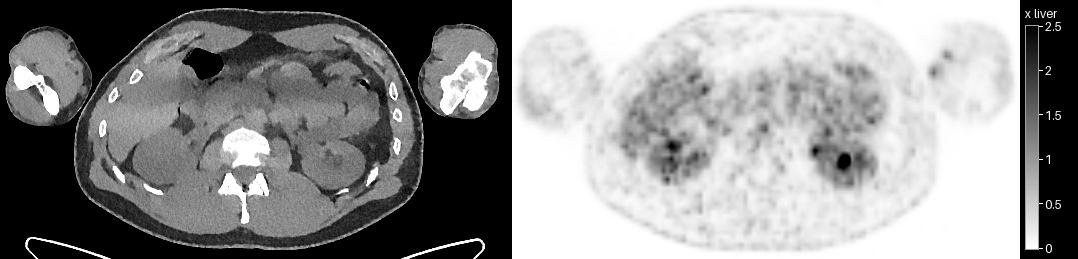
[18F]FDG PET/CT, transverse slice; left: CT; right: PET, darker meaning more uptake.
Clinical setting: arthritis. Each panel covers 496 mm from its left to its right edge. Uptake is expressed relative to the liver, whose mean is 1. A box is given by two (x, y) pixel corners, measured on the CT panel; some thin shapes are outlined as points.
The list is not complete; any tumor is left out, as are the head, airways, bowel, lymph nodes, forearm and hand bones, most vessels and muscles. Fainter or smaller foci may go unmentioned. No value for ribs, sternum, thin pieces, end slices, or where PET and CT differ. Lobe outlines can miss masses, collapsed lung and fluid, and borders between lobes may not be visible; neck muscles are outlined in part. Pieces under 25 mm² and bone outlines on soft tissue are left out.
The slice passes through the abdomen.
[{"structure": "gallbladder", "location": "(181, 69)-(192, 90)"}, {"structure": "left kidney", "location": "(302, 141)-(364, 186)", "uptake": "mean uptake 1.2 times the liver's"}, {"structure": "right kidney", "location": "(133, 129)-(180, 176)", "uptake": "mean uptake 1.4 times the liver's"}, {"structure": "liver", "location": "(109, 54)-(183, 160)", "uptake": "here 1.0 times the whole liver's mean"}, {"structure": "pancreas", "location": "(206, 82)-(262, 106)", "uptake": "mean uptake 0.7 times the liver's"}, {"structure": "aorta", "location": "(244, 106)-(266, 125)", "uptake": "mean uptake 0.6 times the liver's"}, {"structure": "inferior vena cava", "location": "(207, 103)-(232, 125)", "uptake": "mean uptake 0.7 times the liver's"}, {"structure": "left deep back muscles", "location": "(252, 187)-(328, 234)", "uptake": "mean uptake 0.2 times the liver's"}, {"structure": "right deep back muscles", "location": "(146, 190)-(237, 231)", "uptake": "mean uptake 0.3 times the liver's"}, {"structure": "left psoas", "location": "(271, 139)-(288, 172)", "uptake": "mean uptake 0.2 times the liver's"}, {"structure": "right psoas", "location": "(201, 144)-(217, 175)", "uptake": "mean uptake 0.2 times the liver's"}, {"structure": "left humerus", "location": "(441, 51)-(490, 113)", "uptake": "mean uptake 0.1 times the liver's"}, {"structure": "right humerus", "location": "(14, 64)-(59, 114)", "uptake": "mean uptake 0.2 times the liver's"}, {"structure": "vertebrae (parts of two levels)", "location": "(221, 129)-(269, 166) and (218, 172)-(232, 194) and (255, 172)-(269, 196) and (229, 181)-(241, 196) and (252, 181)-(261, 192) and (241, 204)-(248, 222)", "uptake": "mean uptake 0.7 times the liver's"}, {"structure": "right ribs", "location": "(129, 70)-(140, 83) and (109, 88)-(116, 101) and (100, 121)-(105, 137) and (114, 167)-(123, 183) and (144, 185)-(162, 194)"}, {"structure": "left ribs", "location": "(389, 82)-(397, 100) and (394, 110)-(400, 120) and (394, 139)-(399, 154) and (366, 168)-(377, 186) and (337, 188)-(347, 194)"}]
Increased uptake in or close to the left kidney lies at (301, 148)-(306, 154) and (325, 153)-(338, 170); brightest of these: peak over 2.5 x liver, where the scale ends. On PET there is increased uptake at (155, 142)-(166, 150), in or next to the right kidney (peak over 2.5 x liver, where the scale ends).